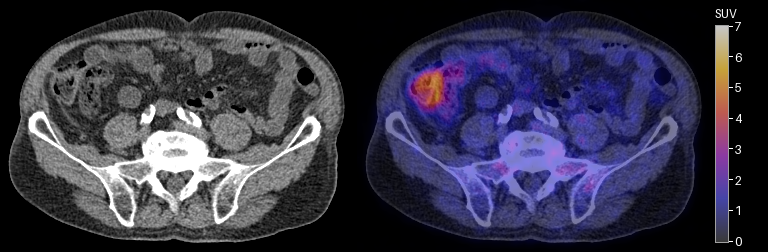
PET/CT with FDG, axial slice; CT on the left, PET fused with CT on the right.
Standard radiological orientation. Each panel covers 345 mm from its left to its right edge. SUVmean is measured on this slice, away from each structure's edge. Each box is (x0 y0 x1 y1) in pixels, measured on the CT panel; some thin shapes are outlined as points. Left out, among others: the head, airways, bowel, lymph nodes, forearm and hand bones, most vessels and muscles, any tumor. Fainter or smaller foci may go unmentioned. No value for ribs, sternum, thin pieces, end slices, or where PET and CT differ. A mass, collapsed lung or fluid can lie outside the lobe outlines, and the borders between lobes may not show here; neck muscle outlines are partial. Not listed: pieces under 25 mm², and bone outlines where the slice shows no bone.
Pelvis.
[{"structure": "left iliac artery", "location": "(178 108 202 127)"}, {"structure": "right iliac artery", "location": "(141 107 154 124)"}, {"structure": "left iliac vein", "location": "(173 120 209 139)"}, {"structure": "right iliac vein", "location": "(136 127 149 139)"}, {"structure": "left deep back muscles", "location": "(181 194 209 226)", "uptake": "SUVmean 0.7"}, {"structure": "right deep back muscles", "location": "(138 197 168 226)", "uptake": "SUVmean 0.7"}, {"structure": "left gluteus maximus", "location": "(235 197 276 224)", "uptake": "SUVmean 0.7"}, {"structure": "right gluteus maximus", "location": "(70 191 109 221)", "uptake": "SUVmean 0.8"}, {"structure": "left gluteus medius", "location": "(244 143 314 198)", "uptake": "SUVmean 0.8"}, {"structure": "right gluteus medius", "location": "outline 32,137 43,140 76,167 91,174 102,184 105,193 98,195 81,189 47,172 36,159", "uptake": "SUVmean 0.7"}, {"structure": "left psoas", "location": "(212 114 248 149)", "uptake": "SUVmean 1.2"}, {"structure": "left iliacus", "location": "outline 295,127 297,129 292,138 276,153 254,161 236,158 238,154 261,143 279,142", "uptake": "SUVmean 0.8"}, {"structure": "right psoas", "location": "(104 114 135 149)", "uptake": "SUVmean 1.0"}, {"structure": "right iliacus", "location": "outline 59,134 67,142 88,145 101,153 114,154 115,158 109,163 90,161 67,149", "uptake": "SUVmean 0.7"}, {"structure": "left ilium", "location": "outline 308,116 315,116 319,122 318,135 251,174 239,190 235,212 217,223 214,220 214,191 230,174 234,164 256,165 269,161 291,143", "uptake": "SUVmean 1.2"}, {"structure": "right ilium", "location": "outline 36,112 43,112 55,137 73,155 95,167 114,167 118,177 132,191 135,210 130,226 122,224 110,209 107,190 97,175 28,129 28,119", "uptake": "SUVmean 1.1"}, {"structure": "sacrum", "location": "(115 152 233 209)", "uptake": "SUVmean 1.6"}, {"structure": "vertebra", "location": "(147 132 204 151)", "uptake": "SUVmean 1.1"}]
There is also increased uptake at (60 73 84 104) (peak SUV 5.3 in this picture), outside the named organs.